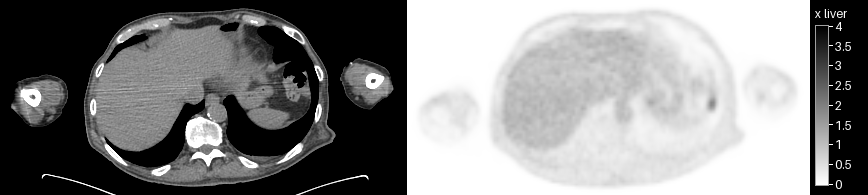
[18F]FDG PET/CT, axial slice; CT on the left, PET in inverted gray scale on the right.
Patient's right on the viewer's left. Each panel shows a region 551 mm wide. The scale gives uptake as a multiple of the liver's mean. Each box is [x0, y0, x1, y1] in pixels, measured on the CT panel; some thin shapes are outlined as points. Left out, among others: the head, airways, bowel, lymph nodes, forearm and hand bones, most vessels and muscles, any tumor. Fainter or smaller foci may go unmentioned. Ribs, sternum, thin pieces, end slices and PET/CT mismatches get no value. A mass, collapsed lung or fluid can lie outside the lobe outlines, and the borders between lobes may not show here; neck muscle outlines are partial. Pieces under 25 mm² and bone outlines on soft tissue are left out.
Level of the lung bases and upper abdomen.
Liver [97, 27, 229, 149]: mean uptake on this slice 1.0 times the whole liver's mean. Left lower lobe, outline 297,57 308,58 318,84 315,107 307,131 295,145 280,154 249,156 237,150 226,134 229,127 229,114 224,104 226,99 235,97 248,116 266,128 284,126 299,119 307,111 310,104 307,73 298,63 289,63, mean uptake 0.3 times the liver's. Right lower lobe, outline 202,101 202,109 192,114 187,120 182,147 172,161 154,166 136,164 118,154 107,142 123,150 143,151 164,138 183,106 195,107 and [107, 50, 118, 62], mean uptake 0.4 times the liver's. The right middle lobe is at outline 143,34 154,34 154,36 148,41 127,46 119,51 116,49 119,45. Left upper lobe, [257, 27, 306, 65], mean uptake 0.1 times the liver's. The spleen is at [252, 108, 285, 124], mean uptake 0.7 times the liver's. Stomach [242, 92, 261, 106] and [262, 87, 269, 93]: mean uptake 0.9 times the liver's. Aorta [208, 103, 227, 122]: mean uptake 0.9 times the liver's. Inferior vena cava [184, 87, 202, 105]: mean uptake 0.9 times the liver's. Left deep back muscles, [212, 159, 247, 176], mean uptake 0.4 times the liver's. Right deep back muscles [170, 161, 204, 177]: mean uptake 0.4 times the liver's. Left humerus [366, 73, 383, 88]: mean uptake 0.4 times the liver's. The right humerus is at [21, 89, 40, 106], mean uptake 0.4 times the liver's. The vertebra is at [189, 119, 221, 146] and [192, 150, 223, 164], mean uptake 0.4 times the liver's. The right ribs are at [96, 63, 102, 76] and [90, 99, 95, 114] and [106, 144, 125, 164] and [152, 165, 170, 175]. Left ribs at [290, 29, 303, 43] and [315, 66, 322, 80] and [315, 105, 321, 121] and [277, 144, 302, 163] and [239, 157, 257, 167].
A focus of increased uptake lies in the chest, left of the midline, next to the left lower lobe, at [302, 99, 307, 108]; peak uptake 1.8 times the liver's mean.